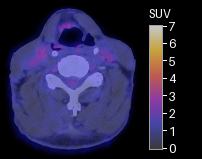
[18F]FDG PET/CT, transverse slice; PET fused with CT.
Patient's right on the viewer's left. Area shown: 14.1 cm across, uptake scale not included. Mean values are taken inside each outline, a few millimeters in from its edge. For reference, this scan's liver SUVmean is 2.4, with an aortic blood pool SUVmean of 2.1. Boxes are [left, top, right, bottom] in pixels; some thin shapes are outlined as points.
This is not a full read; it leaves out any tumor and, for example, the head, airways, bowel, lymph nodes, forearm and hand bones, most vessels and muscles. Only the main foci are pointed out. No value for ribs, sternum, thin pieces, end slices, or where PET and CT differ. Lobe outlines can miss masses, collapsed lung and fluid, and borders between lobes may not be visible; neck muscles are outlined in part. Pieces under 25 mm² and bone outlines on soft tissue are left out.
The slice passes through the middle of the neck.
Structures:
Cervical vertebrae (parts of two levels): [59, 55, 86, 75] and [77, 64, 87, 76] and [58, 65, 66, 75] and outline 96,72 101,74 101,83 86,87 74,98 59,86 51,88 46,79 48,74 53,75 66,87 75,90 and [68, 97, 79, 109]